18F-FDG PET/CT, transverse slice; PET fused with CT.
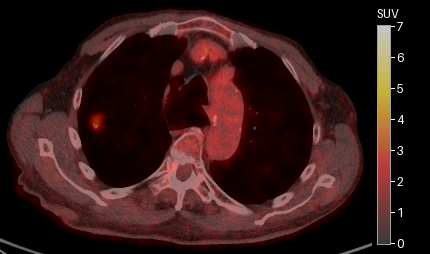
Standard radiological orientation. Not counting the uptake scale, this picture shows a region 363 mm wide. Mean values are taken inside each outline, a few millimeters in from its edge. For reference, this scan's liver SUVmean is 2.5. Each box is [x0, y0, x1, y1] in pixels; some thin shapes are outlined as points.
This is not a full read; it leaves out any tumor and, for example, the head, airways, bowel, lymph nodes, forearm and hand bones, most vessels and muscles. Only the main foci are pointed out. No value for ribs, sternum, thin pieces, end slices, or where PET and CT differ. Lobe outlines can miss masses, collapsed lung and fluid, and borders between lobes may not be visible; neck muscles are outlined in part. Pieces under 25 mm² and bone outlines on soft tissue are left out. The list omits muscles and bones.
Chest.
Left lower lobe at [212, 163, 269, 202]. Right lower lobe: [96, 169, 117, 185]. Left upper lobe, [215, 49, 312, 198], SUVmean about 0.4, well below the liver. Right upper lobe, [78, 35, 208, 185], SUVmean about 0.4, well below the liver. The aorta is at [206, 82, 243, 161], SUVmean about 2.0, below the liver.